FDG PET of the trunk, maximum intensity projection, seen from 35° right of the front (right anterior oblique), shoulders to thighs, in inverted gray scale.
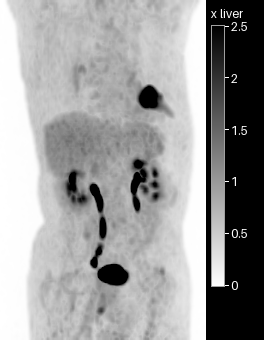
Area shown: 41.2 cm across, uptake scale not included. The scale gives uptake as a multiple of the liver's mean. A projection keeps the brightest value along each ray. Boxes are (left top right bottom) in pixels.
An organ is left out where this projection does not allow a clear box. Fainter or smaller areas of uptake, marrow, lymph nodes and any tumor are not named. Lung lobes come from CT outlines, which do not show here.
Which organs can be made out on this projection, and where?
Organs that stand out:
- Liver: (41 112 146 183); projected value about 1.1 x the liver's mean
- Left kidney: (121 154 166 208); peak above 2.5 times the liver's mean, the top of the scale
- Right kidney: (54 164 98 215); peak above 2.5 times the liver's mean, the top of the scale
- Urinary bladder: (95 264 130 288); peak above 2.5 times the liver's mean, the top of the scale
Increased uptake in the left lung field, in or next to the left lower lobe covers (136 85 164 110) (peak above 2.5 times the liver's mean, the top of the scale).
Further areas of uptake project over the abdomen or pelvis at (89 244 103 268) and (98 217 107 238); brightest of these: peak above 2.5 times the liver's mean, the top of the scale.